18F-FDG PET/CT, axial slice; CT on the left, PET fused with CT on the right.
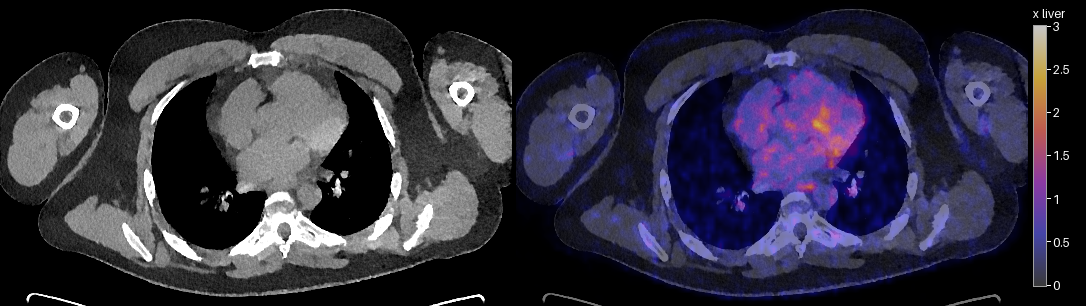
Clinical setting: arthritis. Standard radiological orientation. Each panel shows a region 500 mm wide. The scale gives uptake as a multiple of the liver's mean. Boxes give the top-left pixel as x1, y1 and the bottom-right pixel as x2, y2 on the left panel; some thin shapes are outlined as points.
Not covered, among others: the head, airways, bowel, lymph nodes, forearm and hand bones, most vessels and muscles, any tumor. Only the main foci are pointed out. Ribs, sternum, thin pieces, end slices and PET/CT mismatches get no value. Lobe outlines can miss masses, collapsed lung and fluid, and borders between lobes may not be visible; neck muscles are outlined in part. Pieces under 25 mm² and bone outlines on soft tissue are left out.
Thoracic level.
[{"structure": "left lower lobe", "location": "x1=312 y1=170 x2=390 y2=235"}, {"structure": "right lower lobe", "location": "x1=155 y1=168 x2=264 y2=249"}, {"structure": "right middle lobe", "location": "x1=152 y1=76 x2=226 y2=183"}, {"structure": "left upper lobe", "location": "x1=325 y1=72 x2=392 y2=177", "uptake": "mean uptake 0.3 times the liver's"}, {"structure": "myocardium", "location": "x1=292 y1=97 x2=348 y2=151", "uptake": "mean uptake 1.4 times the liver's"}, {"structure": "left atrium", "location": "x1=241 y1=140 x2=308 y2=184", "uptake": "mean uptake 0.9 times the liver's"}, {"structure": "right atrium", "location": "x1=218 y1=86 x2=256 y2=148", "uptake": "mean uptake 0.9 times the liver's"}, {"structure": "left ventricle", "location": "x1=321 y1=120 x2=328 y2=131 and x1=292 y1=123 x2=297 y2=135"}, {"structure": "right ventricle", "location": "x1=249 y1=72 x2=325 y2=115", "uptake": "mean uptake 0.8 times the liver's"}, {"structure": "aorta", "location": "x1=254 y1=108 x2=281 y2=135 and x1=298 y1=184 x2=321 y2=207", "uptake": "mean uptake 0.9 times the liver's"}, {"structure": "left deep back muscles", "location": "x1=291 y1=243 x2=331 y2=261", "uptake": "mean uptake 0.3 times the liver's"}, {"structure": "right deep back muscles", "location": "x1=238 y1=246 x2=280 y2=267", "uptake": "mean uptake 0.3 times the liver's"}, {"structure": "left humerus", "location": "x1=450 y1=79 x2=473 y2=104", "uptake": "mean uptake 0.4 times the liver's"}, {"structure": "right humerus", "location": "x1=52 y1=102 x2=79 y2=127", "uptake": "mean uptake 0.2 times the liver's"}, {"structure": "left scapula", "location": "outline 427,205 430,205 433,211 429,223 418,236 415,244 407,249 405,244 418,229 419,219"}, {"structure": "right scapula", "location": "outline 124,224 139,239 151,258 144,258 127,241 123,230"}, {"structure": "sternum", "location": "x1=250 y1=51 x2=278 y2=67"}, {"structure": "vertebrae (parts of two levels)", "location": "x1=273 y1=193 x2=284 y2=198 and outline 290,202 297,208 295,226 318,239 318,247 296,240 289,244 273,243 255,255 249,255 250,248 272,229 265,207 and x1=281 y1=247 x2=287 y2=256", "uptake": "mean uptake 0.5 times the liver's"}, {"structure": "right ribs", "location": "x1=151 y1=85 x2=180 y2=124 and x1=144 y1=171 x2=154 y2=207 and outline 264,217 268,223 267,229 254,243 243,253 233,255 229,252 245,239 and outline 164,234 187,243 196,255 203,259 189,258 178,252 173,245 169,244"}, {"structure": "left ribs", "location": "x1=375 y1=100 x2=394 y2=147 and x1=391 y1=176 x2=400 y2=199 and outline 300,213 315,226 347,242 326,244 321,241 298,224 297,218 and x1=365 y1=216 x2=391 y2=239"}]